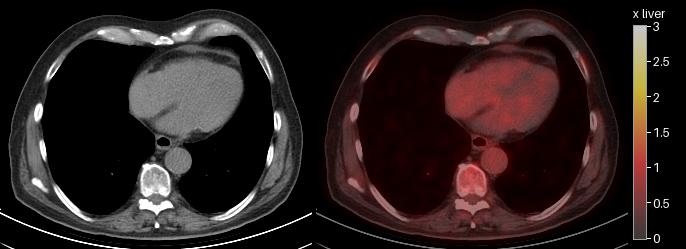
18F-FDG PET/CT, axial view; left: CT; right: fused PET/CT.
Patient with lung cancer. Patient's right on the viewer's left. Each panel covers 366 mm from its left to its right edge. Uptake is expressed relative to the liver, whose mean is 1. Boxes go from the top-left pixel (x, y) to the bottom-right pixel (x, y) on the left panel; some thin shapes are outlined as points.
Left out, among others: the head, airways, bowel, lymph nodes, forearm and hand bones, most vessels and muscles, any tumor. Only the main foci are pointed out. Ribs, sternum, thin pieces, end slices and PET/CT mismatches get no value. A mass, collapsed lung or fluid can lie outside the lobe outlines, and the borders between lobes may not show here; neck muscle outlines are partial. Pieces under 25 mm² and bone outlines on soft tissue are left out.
Chest.
Lower lobe of the left lung (179, 121) to (273, 212): about 0.1 x liver. Lower lobe of the right lung (43, 105) to (154, 213): about 0.2 x liver. Middle lobe of the right lung, (44, 41) to (152, 114), about 0.1 x liver. Upper lobe of the left lung, outline (226, 36) (238, 37) (255, 55) (268, 80) (273, 118) (254, 121) (229, 134) (221, 135) (219, 132) (222, 128) (237, 114) (247, 89) (242, 51) (228, 43) (214, 41) (216, 37), about 0.1 x liver. Heart muscle at outline (220, 65) (234, 68) (241, 73) (244, 92) (237, 108) (223, 125) (210, 132) (198, 133) (194, 129) (215, 121) (231, 104) (238, 90) (236, 76) (228, 71) (217, 72) (195, 93) (179, 98) (174, 104) (173, 97) (202, 73). Left atrium, (155, 109) to (192, 134), about 0.6 x liver. The right atrium is at (126, 72) to (169, 119), about 0.7 x liver. The left ventricle is at (175, 72) to (237, 128), about 0.6 x liver. Right ventricle, (151, 58) to (219, 98), about 0.6 x liver. Aorta (165, 148) to (192, 173): about 0.7 x liver. Left paraspinal muscles, (160, 212) to (199, 227), about 0.3 x liver. Right paraspinal muscles, (116, 212) to (152, 227), about 0.3 x liver. Right scapula at (33, 179) to (46, 190). The sternum is at (157, 37) to (168, 44). The vertebra is at (141, 165) to (169, 196) and (140, 200) to (171, 213), about 0.9 x liver. Right ribs at (46, 63) to (58, 80) and (35, 104) to (41, 121) and (40, 141) to (46, 160) and outline (54, 187) (57, 187) (82, 215) (91, 220) (86, 220) (74, 213) (61, 200). The left ribs are at (258, 55) to (272, 80) and (274, 112) to (280, 130) and (266, 147) to (272, 165) and outline (251, 193) (253, 193) (251, 199) (233, 215) (224, 219) (212, 218) (223, 215) (234, 208).